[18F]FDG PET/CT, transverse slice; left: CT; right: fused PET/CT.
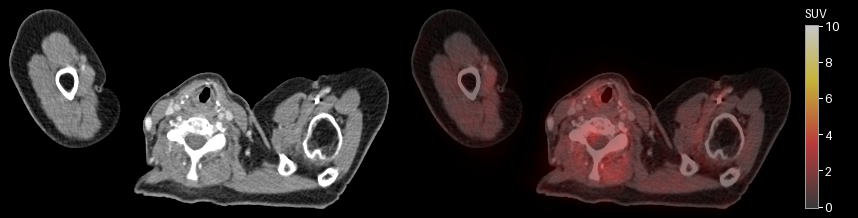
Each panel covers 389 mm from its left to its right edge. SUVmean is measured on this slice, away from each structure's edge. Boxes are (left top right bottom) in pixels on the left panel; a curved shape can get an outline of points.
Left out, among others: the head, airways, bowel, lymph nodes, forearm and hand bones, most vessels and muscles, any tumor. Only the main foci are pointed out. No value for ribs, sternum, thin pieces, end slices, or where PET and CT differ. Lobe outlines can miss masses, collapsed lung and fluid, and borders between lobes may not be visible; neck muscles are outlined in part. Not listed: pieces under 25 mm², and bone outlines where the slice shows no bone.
Level of the middle cervical spine.
Outlined structures:
Left deep back muscles (part): (200 162 224 182); SUVmean 2.4
Right deep back muscles (part): (170 163 179 171)
Left clavicle: (278 155 296 174)
Left humerus: (303 113 341 162); SUVmean 0.5
Right humerus: (56 66 77 99); SUVmean 0.6
Left scapula: (319 166 337 186)
Cervical vertebrae (parts of two levels): (179 117 212 133) and (216 123 224 131) and (168 131 181 142) and outline 176,132 191,151 198,151 216,135 221,134 224,137 224,144 221,147 205,151 196,160 195,179 188,178 193,160; SUVmean 2.0